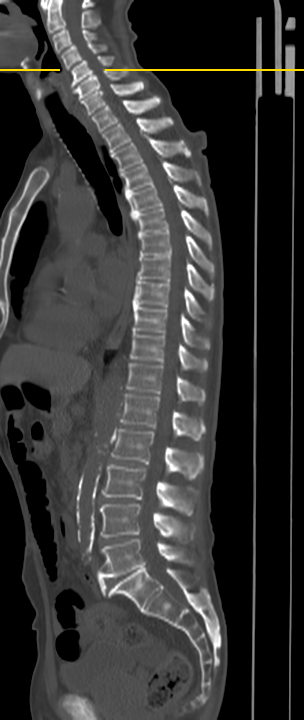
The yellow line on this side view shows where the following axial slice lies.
The line crosses the C5 vertebral body.
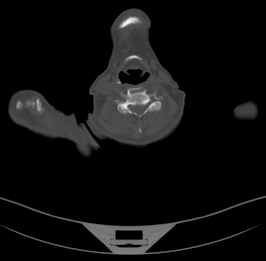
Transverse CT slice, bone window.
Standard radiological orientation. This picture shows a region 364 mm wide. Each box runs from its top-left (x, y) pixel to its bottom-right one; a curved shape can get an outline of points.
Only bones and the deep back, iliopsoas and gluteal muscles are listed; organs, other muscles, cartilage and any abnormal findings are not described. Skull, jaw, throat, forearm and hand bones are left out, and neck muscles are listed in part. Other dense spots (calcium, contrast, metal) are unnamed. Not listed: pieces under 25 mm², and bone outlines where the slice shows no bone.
Anatomy:
- Part of C4: (131, 88) to (140, 89)
- C5 vertebra: (115, 89) to (161, 113) and (148, 108) to (157, 110)
- Part of C6: (144, 101) to (160, 113)
- Right clavicle: (36, 99) to (43, 112)
- Right scapula: (26, 100) to (34, 107) and (17, 101) to (22, 108)
- Left deep back muscles (part): (145, 115) to (156, 128)
- Right deep back muscles (part): (117, 120) to (130, 129)